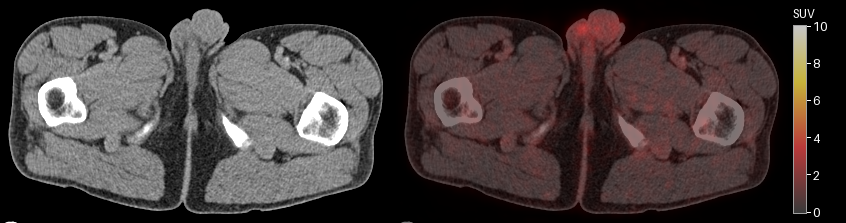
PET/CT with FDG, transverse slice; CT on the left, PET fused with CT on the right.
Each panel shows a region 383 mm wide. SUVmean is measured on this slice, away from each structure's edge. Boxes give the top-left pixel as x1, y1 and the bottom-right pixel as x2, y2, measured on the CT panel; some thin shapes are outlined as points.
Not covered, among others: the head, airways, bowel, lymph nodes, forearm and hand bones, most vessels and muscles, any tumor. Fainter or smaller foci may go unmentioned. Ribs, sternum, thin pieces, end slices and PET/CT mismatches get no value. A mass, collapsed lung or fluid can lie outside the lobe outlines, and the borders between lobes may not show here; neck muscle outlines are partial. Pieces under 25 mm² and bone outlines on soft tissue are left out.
The slice passes through the pelvis.
Outlined structures:
Left gluteus maximus: x1=210 y1=153 x2=353 y2=199; SUVmean 0.6
Right gluteus maximus: x1=33 y1=136 x2=161 y2=195; SUVmean 0.6
Left ischium: x1=221 y1=116 x2=249 y2=146
Right ischium: x1=144 y1=125 x2=149 y2=132
Left femur: x1=297 y1=92 x2=348 y2=145; SUVmean 0.7
Right femur: x1=38 y1=77 x2=85 y2=126; SUVmean 0.8